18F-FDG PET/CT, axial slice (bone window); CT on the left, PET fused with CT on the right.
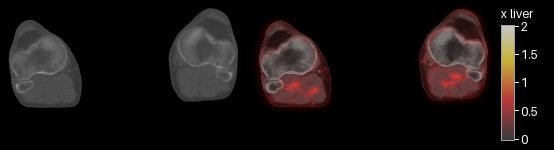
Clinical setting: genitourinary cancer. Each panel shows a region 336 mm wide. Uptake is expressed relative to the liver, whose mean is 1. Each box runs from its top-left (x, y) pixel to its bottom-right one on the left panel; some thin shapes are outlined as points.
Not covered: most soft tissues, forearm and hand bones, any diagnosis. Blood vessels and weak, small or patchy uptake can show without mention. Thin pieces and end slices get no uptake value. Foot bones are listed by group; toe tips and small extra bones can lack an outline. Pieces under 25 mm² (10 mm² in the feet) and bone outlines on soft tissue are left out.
Knee region.
[{"structure": "left fibula", "location": "(216, 69) to (232, 81)", "uptake": "about 0.1 x liver"}, {"structure": "right fibula", "location": "(15, 80) to (32, 92)", "uptake": "about 0.1 x liver"}, {"structure": "left tibia", "location": "(178, 27) to (234, 68)", "uptake": "about 0.1 x liver"}, {"structure": "right tibia", "location": "(12, 37) to (66, 80)", "uptake": "about 0.1 x liver"}]